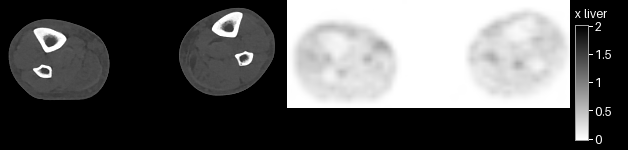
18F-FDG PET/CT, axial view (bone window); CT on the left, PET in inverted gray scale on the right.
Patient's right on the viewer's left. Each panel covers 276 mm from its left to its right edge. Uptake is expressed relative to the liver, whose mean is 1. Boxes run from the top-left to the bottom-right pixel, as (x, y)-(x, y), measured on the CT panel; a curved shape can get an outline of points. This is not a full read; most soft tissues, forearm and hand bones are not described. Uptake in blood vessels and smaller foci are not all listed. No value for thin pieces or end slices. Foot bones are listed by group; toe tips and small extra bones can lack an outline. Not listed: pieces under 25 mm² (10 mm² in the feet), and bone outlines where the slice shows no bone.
Lower legs.
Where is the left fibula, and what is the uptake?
At (236, 50)-(253, 65); mean uptake 0.3 times the liver's.
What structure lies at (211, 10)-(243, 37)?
Left tibia, mean uptake 0.2 times the liver's.
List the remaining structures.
Right tibia: (33, 26)-(66, 53); mean uptake 0.2 times the liver's
Right fibula: (33, 64)-(52, 77)